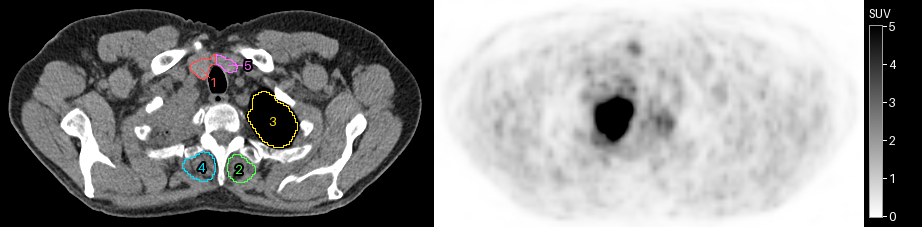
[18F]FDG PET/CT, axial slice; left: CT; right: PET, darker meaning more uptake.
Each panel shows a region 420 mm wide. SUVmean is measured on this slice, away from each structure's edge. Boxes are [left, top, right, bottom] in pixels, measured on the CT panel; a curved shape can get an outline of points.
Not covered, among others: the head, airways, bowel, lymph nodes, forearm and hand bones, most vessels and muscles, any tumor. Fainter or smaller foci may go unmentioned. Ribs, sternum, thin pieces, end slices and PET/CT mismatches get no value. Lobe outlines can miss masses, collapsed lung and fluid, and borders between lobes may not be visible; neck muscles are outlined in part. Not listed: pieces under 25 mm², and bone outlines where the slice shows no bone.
The slice passes through the thoracic inlet.
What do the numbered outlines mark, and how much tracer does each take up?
1: right thyroid lobe, SUVmean 1.2
2: left deep back muscles, SUVmean 0.7
3: left upper lobe, SUVmean 0.5
4: right deep back muscles, SUVmean 0.7
5: left thyroid lobe
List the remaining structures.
Left clavicle: [242, 49, 274, 71]; SUVmean 0.8
Right clavicle: [150, 50, 183, 75]; SUVmean 1.2
Left scapula: outline 358,113 363,115 366,125 354,138 351,154 338,174 339,197 329,197 328,188 333,176 328,172 309,175 296,183 293,180 284,186 280,184 290,175 300,177 334,162 345,144 346,125; SUVmean 1.1
Right scapula: outline 75,108 86,114 101,150 115,167 101,161 91,165 91,196 85,193 79,168 81,142 61,126 64,116; SUVmean 1.2
Vertebrae (parts of two levels): [201, 105, 240, 184] and [232, 137, 243, 145] and [185, 146, 201, 157] and [241, 146, 260, 162]; SUVmean 2.4
Right ribs: [147, 98, 161, 111] and [193, 113, 199, 123] and [136, 126, 149, 139] and [150, 146, 184, 156]
Left ribs: [275, 91, 294, 105] and [301, 122, 312, 134] and [253, 142, 311, 161]
A focus of increased uptake lies in the chest, right of the midline, at [160, 94, 199, 143]; peak above SUV 5, the top of the scale.